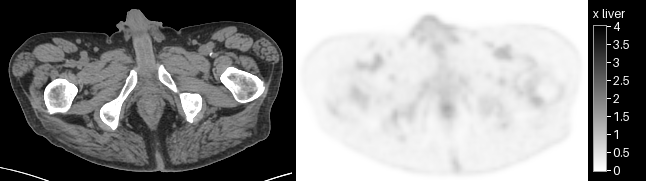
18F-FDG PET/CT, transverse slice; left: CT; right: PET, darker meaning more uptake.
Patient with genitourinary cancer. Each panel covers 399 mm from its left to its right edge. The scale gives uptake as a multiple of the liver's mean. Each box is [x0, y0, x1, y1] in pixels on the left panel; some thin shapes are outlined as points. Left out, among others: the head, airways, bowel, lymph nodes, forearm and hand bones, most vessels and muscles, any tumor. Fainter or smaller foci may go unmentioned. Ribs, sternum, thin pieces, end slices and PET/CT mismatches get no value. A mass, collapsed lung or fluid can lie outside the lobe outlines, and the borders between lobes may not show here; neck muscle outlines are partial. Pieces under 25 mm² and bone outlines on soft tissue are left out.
The slice passes through the pelvis.
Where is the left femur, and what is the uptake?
At [220, 67, 263, 102]; mean uptake 0.4 times the liver's.
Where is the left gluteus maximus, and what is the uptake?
At [170, 107, 256, 161]; mean uptake 0.2 times the liver's.
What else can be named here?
Right femur: [44, 78, 77, 113]; mean uptake 0.5 times the liver's
Left inferior pubic (ischiopubic) ramus and ischium: outline 160,66 170,74 179,92 200,96 202,101 193,122 187,120 179,97 160,80 158,72; mean uptake 0.5 times the liver's
Right inferior pubic (ischiopubic) ramus and ischium: outline 132,70 136,72 136,82 120,105 117,125 113,129 104,122 99,113 105,104 113,101 120,94; mean uptake 0.6 times the liver's
Right gluteus maximus: [45, 117, 143, 162]; mean uptake 0.2 times the liver's
Left iliopsoas: [217, 56, 230, 70]; mean uptake 0.3 times the liver's